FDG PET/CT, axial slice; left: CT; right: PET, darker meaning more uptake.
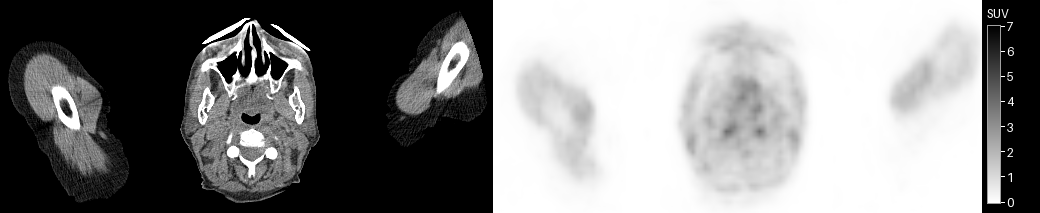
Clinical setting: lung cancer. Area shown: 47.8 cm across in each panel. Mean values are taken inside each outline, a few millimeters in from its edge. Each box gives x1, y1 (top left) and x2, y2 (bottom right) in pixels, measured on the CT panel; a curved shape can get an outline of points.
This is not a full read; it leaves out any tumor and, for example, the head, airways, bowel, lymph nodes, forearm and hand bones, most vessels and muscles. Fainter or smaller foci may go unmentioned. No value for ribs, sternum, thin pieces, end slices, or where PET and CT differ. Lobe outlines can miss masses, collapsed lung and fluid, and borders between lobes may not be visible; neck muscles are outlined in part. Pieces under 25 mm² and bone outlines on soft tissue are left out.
Level of the upper cervical spine.
| Structure | Location | Uptake |
|---|---|---|
| left humerus | x1=436 y1=42 x2=468 y2=94 | mean SUV 0.9 |
| right humerus | x1=52 y1=86 x2=80 y2=130 | mean SUV 0.8 |
| cervical vertebrae (parts of two levels) | x1=241 y1=129 x2=262 y2=143 and x1=228 y1=146 x2=237 y2=157 and x1=266 y1=147 x2=276 y2=159 and x1=240 y1=156 x2=262 y2=175 | - |
Focal uptake at the level of the upper neck, right of the midline, next to the spine, at x1=230 y1=120 x2=245 y2=138: SUV up to 4.0 here. Focal uptake at the level of the upper neck, left of the midline, next to the spine, at x1=261 y1=126 x2=272 y2=137: SUV up to 4.0 here. Focal uptake at the level of the upper neck, near the midline, in front of the spine, at x1=242 y1=81 x2=265 y2=105: SUV up to 3.4 here. There is a focus of increased uptake at the level of the upper neck, left of the midline, in front of the spine (SUV up to 3.3 here), at x1=257 y1=102 x2=268 y2=119. Uptake next to a vertebra can come from degenerative change or muscle, though infection, inflammation or a tumor can look alike.